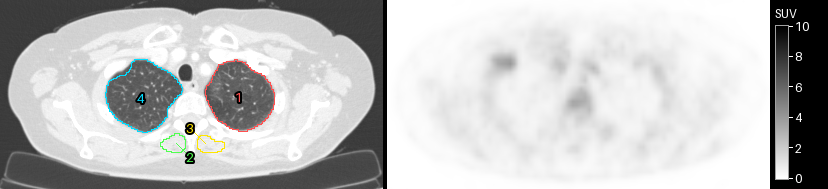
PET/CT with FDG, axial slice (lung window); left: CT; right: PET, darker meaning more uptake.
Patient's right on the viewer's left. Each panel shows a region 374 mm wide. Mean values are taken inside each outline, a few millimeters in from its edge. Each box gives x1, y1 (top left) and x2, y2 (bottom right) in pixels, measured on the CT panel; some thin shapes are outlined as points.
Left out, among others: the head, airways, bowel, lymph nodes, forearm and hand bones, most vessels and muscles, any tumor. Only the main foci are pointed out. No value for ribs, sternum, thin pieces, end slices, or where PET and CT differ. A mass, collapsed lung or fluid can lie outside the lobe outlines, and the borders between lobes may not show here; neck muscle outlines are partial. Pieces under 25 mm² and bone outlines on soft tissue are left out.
Level of the thoracic inlet.
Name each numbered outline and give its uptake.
1: upper lobe of the left lung, mean SUV 0.5
2: right paraspinal muscles, mean SUV 0.7
3: left paraspinal muscles, mean SUV 0.6
4: upper lobe of the right lung, mean SUV 0.6
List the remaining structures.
Left clavicle: x1=210 y1=29 x2=237 y2=48
Right clavicle: x1=143 y1=27 x2=175 y2=47; mean SUV 1.1
Left scapula: outline 313,101 326,101 328,104 316,110 310,125 297,139 296,146 300,152 297,158 289,158 289,142 286,139 265,141 269,137 291,135 301,129 308,120
Right scapula: outline 66,100 70,102 74,117 81,127 92,132 100,132 101,129 105,132 103,131 103,134 113,139 99,135 90,136 86,141 92,153 89,158 80,153 84,139 69,114 65,109 54,105 55,101
Vertebrae (parts of two levels): x1=175 y1=93 x2=205 y2=115 and x1=198 y1=119 x2=207 y2=126 and x1=175 y1=121 x2=182 y2=124 and x1=175 y1=125 x2=205 y2=155 and x1=209 y1=129 x2=221 y2=138 and x1=162 y1=133 x2=170 y2=138; mean SUV 2.9
Right ribs: x1=105 y1=61 x2=125 y2=75 and x1=98 y1=104 x2=111 y2=121 and x1=140 y1=127 x2=165 y2=140
Left ribs: x1=248 y1=58 x2=268 y2=72 and x1=275 y1=92 x2=284 y2=111 and outline 209,117 237,132 265,132 266,130 271,130 271,132 253,138 223,136 209,121